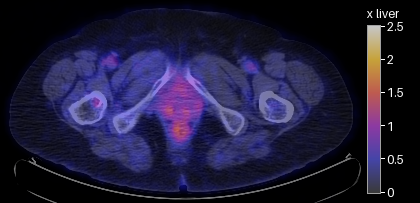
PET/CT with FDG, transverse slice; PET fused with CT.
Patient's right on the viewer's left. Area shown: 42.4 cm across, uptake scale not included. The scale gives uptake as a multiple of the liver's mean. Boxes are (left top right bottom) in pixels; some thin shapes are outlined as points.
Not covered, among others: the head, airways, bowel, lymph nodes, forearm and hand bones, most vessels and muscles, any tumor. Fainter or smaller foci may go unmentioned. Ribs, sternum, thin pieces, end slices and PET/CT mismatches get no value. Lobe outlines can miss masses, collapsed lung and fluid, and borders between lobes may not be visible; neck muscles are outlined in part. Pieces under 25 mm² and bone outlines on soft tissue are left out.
The slice passes through the pelvis.
[{"structure": "left gluteus maximus", "location": "(209 131 276 168)", "uptake": "mean uptake 0.3 times the liver's"}, {"structure": "right gluteus maximus", "location": "(84 130 149 169)", "uptake": "mean uptake 0.3 times the liver's"}, {"structure": "left iliopsoas", "location": "(254 72 275 90)", "uptake": "mean uptake 0.3 times the liver's"}, {"structure": "right iliopsoas", "location": "(88 72 106 90)", "uptake": "mean uptake 0.3 times the liver's"}, {"structure": "left ischium and pubic bone", "location": "outline 184,68 188,69 218,104 243,117 243,126 237,134 228,131 216,110 185,80 182,74", "uptake": "mean uptake 0.3 times the liver's"}, {"structure": "right ischium and pubic bone", "location": "outline 167,68 173,72 170,78 139,111 132,127 119,133 113,124 113,118 145,97", "uptake": "mean uptake 0.4 times the liver's"}, {"structure": "left femur", "location": "(259 91 293 122)", "uptake": "mean uptake 0.4 times the liver's"}, {"structure": "right femur", "location": "(68 90 106 124)", "uptake": "mean uptake 0.4 times the liver's"}]